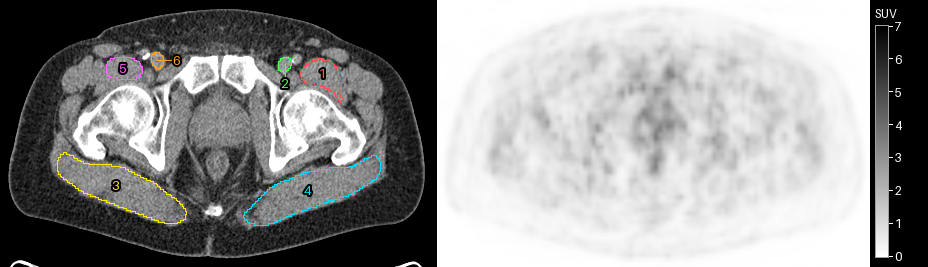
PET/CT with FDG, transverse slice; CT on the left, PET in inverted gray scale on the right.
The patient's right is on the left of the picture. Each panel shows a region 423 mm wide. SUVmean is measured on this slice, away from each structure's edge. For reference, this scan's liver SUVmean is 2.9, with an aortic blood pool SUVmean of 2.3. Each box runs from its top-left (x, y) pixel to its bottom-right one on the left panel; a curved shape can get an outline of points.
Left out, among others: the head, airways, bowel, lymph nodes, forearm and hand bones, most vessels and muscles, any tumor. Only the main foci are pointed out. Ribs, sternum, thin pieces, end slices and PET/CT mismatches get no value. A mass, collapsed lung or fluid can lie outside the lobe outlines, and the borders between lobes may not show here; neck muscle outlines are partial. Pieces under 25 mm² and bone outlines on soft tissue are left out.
The slice passes through the pelvis.
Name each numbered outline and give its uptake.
1: left iliopsoas, SUVmean about 0.7
2: left femoral vein
3: right gluteus maximus, SUVmean about 0.8
4: left gluteus maximus, SUVmean about 0.7
5: right iliopsoas, SUVmean about 0.9
6: right femoral vein
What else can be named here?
Left femoral artery: (292, 54) to (300, 63)
Right femoral artery: (140, 49) to (148, 59)
Right gluteus medius: (63, 120) to (69, 133)
Left hip bone: outline (226, 55) (253, 58) (254, 65) (265, 79) (288, 94) (280, 101) (280, 123) (303, 137) (307, 148) (287, 160) (280, 170) (272, 171) (269, 166) (271, 87) (257, 79) (251, 90) (243, 93) (226, 83) (221, 77); SUVmean about 1.8
Right hip bone around the acetabulum: (129, 84) to (168, 170); SUVmean about 1.4
Right pubic bone: (178, 57) to (217, 93); SUVmean about 1.9
Coccyx or lowest sacrum: (206, 206) to (222, 214)
Left femur: (284, 89) to (365, 164); SUVmean about 0.9
Right femur: (73, 84) to (154, 158); SUVmean about 0.9